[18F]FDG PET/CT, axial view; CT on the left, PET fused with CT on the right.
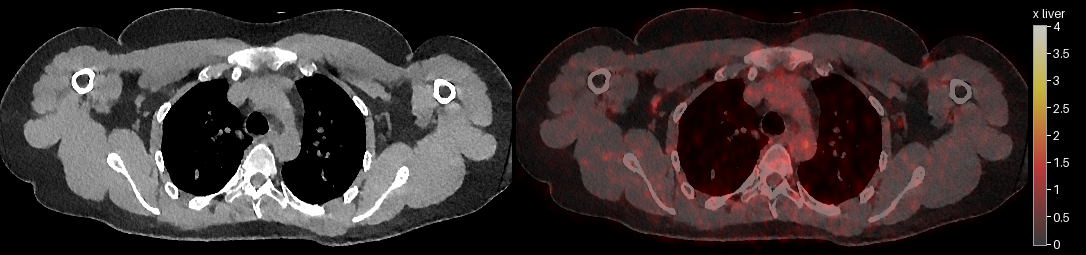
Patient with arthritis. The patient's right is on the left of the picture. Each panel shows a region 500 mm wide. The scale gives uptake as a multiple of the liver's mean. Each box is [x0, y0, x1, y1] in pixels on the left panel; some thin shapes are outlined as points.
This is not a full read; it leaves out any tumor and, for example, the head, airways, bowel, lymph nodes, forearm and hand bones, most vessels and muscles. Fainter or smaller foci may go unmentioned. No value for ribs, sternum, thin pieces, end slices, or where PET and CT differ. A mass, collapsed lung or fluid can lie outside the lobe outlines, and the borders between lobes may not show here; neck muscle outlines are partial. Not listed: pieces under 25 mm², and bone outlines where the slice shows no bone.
Chest.
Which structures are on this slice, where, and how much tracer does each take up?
| Structure | Location | Uptake |
|---|---|---|
| lower lobe of the left lung | [281, 165, 329, 204] | - |
| upper lobe of the left lung | [287, 73, 366, 199] | about 0.2 x liver |
| upper lobe of the right lung | [161, 77, 249, 196] | about 0.2 x liver |
| aorta | [250, 82, 287, 118] and [273, 126, 300, 162] | about 0.8 x liver |
| left paraspinal muscles | [261, 198, 288, 219] | about 0.5 x liver |
| right paraspinal muscles | [218, 197, 253, 219] | about 0.4 x liver |
| left humerus | [434, 79, 456, 102] | about 0.1 x liver |
| right humerus | [70, 68, 94, 93] | about 0.2 x liver |
| left scapula | outline 401,168 409,171 406,182 397,190 391,191 374,213 361,221 355,221 355,217 366,214 381,201 390,190 | - |
| right scapula | outline 110,154 119,156 135,190 147,205 157,209 157,213 146,210 136,199 126,177 109,167 107,157 | - |
| sternum | [237, 47, 291, 68] | - |
| vertebrae (parts of two levels) | [242, 145, 275, 173] and outline 245,171 255,172 249,184 256,191 265,182 261,172 269,174 272,185 280,191 286,205 284,207 268,195 258,201 253,201 248,195 235,196 227,202 230,192 244,181 and [253, 206, 261, 218] | about 0.8 x liver |
| right ribs | [200, 67, 208, 79] and [157, 101, 170, 120] and [155, 151, 162, 170] and outline 240,167 242,176 226,192 218,194 199,210 188,207 192,198 206,197 219,191 and [164, 183, 176, 197] | - |
| left ribs | [301, 69, 310, 74] and [354, 95, 367, 113] and [365, 151, 371, 170] and outline 282,185 299,200 312,206 325,208 325,213 309,214 298,210 288,202 and [345, 186, 357, 202] | - |